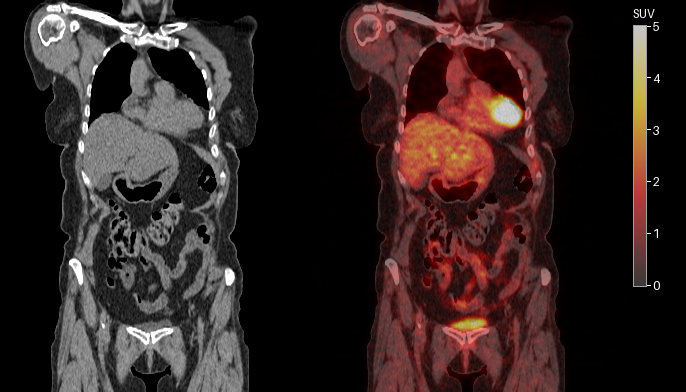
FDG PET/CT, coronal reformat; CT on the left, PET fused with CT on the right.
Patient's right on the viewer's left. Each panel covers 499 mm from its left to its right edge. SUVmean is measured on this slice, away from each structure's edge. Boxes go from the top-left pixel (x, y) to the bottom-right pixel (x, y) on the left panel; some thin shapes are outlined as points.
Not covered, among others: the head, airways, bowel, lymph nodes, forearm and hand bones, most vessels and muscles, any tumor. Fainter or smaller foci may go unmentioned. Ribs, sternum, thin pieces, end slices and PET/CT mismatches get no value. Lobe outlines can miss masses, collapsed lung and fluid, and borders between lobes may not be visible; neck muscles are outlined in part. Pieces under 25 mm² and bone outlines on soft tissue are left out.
The plane lies in the front part of the trunk.
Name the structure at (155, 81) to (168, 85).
Pulmonary artery.
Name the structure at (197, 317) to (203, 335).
Left external iliac or femoral artery.
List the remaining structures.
Right upper lobe: (91, 43) to (134, 98); SUVmean 0.4, well below the liver
Right scapula: (47, 6) to (60, 14) and (70, 21) to (78, 31); SUVmean 0.8
Left ventricle: (181, 107) to (196, 123)
Right ribs: (121, 36) to (123, 42) and (103, 49) to (109, 55) and (93, 66) to (96, 74) and (87, 84) to (90, 97) and (85, 105) to (88, 117) and (82, 122) to (86, 134) and (79, 143) to (82, 151) and (82, 171) to (88, 181)
Left ilium: (225, 268) to (234, 284)
Left clavicle: (160, 24) to (185, 37); SUVmean 0.8
Stomach: (113, 165) to (177, 202); SUVmean 1.1, below the liver
Right femoral vein: (104, 321) to (109, 335)
Right ventricle: (136, 86) to (187, 136); SUVmean 1.9, below the liver
Right ilium: (69, 259) to (81, 284); SUVmean 0.8
Right atrium: (122, 92) to (138, 115); SUVmean 1.4, below the liver
Liver: (83, 114) to (177, 185); SUVmean 2.3
Aorta: (130, 58) to (147, 95); SUVmean 1.4, below the liver
Right middle lobe: (90, 96) to (126, 121); SUVmean 0.5, well below the liver
Right pubic bone: (127, 326) to (148, 344); SUVmean 1.2
Sternum: (135, 34) to (168, 48)
Left pubic bone: (151, 328) to (171, 342); SUVmean 1.4
Left ribs: (175, 41) to (177, 46) and (190, 53) to (193, 59) and (202, 69) to (205, 80) and (207, 88) to (210, 100) and (209, 107) to (213, 119) and (209, 126) to (215, 138) and (212, 146) to (217, 155) and (220, 171) to (224, 175)
Left upper lobe: (149, 49) to (207, 108); SUVmean 0.5, well below the liver
Right clavicle: outline (62, 4) (82, 11) (103, 13) (117, 23) (102, 23) (76, 12) (64, 14) and (119, 24) to (143, 37); SUVmean 1.0
Gallbladder: (96, 173) to (111, 190); SUVmean 1.4, below the liver
Right iliopsoas: (82, 285) to (96, 325); SUVmean 0.8
Right external iliac or femoral artery: (98, 309) to (105, 338)
Myocardium: (171, 99) to (203, 128); peak above SUV 5, the top of the scale
Right humerus: (38, 13) to (64, 46); SUVmean 0.7
Urinary bladder: (136, 319) to (170, 331); peak SUV 4.5 in this picture
Left iliopsoas: (211, 293) to (224, 320)
Increased uptake in or close to the urinary bladder lies at (143, 324) to (146, 325) and (154, 321) to (164, 325); highest among them: peak SUV 4.5 in this picture.